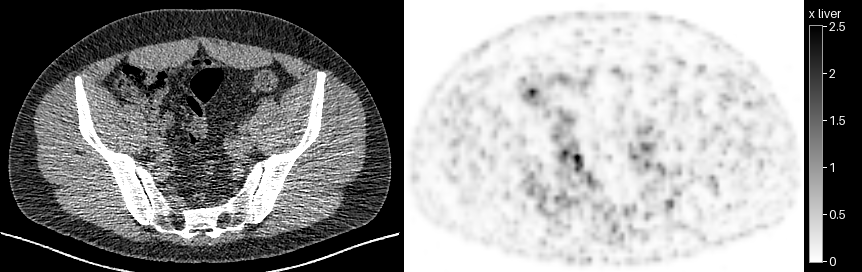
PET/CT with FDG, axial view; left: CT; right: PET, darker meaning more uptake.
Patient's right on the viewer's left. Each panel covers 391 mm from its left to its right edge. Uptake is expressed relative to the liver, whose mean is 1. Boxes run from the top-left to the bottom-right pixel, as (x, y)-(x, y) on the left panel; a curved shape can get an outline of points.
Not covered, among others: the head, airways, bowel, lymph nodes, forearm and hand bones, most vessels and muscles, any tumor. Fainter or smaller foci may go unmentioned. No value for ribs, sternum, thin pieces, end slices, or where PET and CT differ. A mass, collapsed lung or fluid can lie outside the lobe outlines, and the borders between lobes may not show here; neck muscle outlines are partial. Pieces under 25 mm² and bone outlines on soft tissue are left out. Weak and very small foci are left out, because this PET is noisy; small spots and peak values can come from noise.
Pelvic level.
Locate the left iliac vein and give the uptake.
At (230, 135)-(252, 154); mean uptake 1.0 times the liver's.
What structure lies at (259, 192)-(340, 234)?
Left gluteus maximus, mean uptake 0.2 times the liver's.
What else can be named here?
Left gluteus medius: (289, 91)-(361, 196); mean uptake 0.3 times the liver's
Right iliac artery: (148, 125)-(157, 134)
Right iliac vein: (148, 135)-(163, 151)
Left iliac artery: (238, 125)-(246, 133)
Right iliopsoas: (87, 85)-(146, 151); mean uptake 0.2 times the liver's
Sacrum: outline (256, 165) (260, 166) (261, 174) (252, 194) (252, 219) (244, 222) (240, 230) (224, 230) (213, 237) (205, 233) (204, 228) (199, 228) (198, 233) (184, 237) (172, 231) (159, 231) (150, 224) (152, 202) (142, 184) (139, 168) (149, 172) (164, 201) (169, 203) (171, 210) (166, 215) (169, 224) (181, 231) (185, 227) (182, 211) (224, 205) (244, 187) (247, 175); mean uptake 0.5 times the liver's
Left gluteus minimus: (312, 83)-(341, 151); mean uptake 0.2 times the liver's
Right gluteus maximus: outline (58, 191) (77, 192) (114, 208) (140, 225) (147, 237) (125, 236) (67, 210) (56, 199); mean uptake 0.1 times the liver's
Right gluteus minimus: outline (65, 86) (70, 86) (74, 98) (78, 133) (100, 159) (81, 153) (62, 131) (59, 98); mean uptake 0.2 times the liver's
Right ilium: outline (76, 75) (80, 75) (95, 130) (111, 148) (132, 158) (137, 168) (135, 174) (151, 206) (146, 224) (141, 224) (130, 213) (110, 165) (79, 130); mean uptake 0.5 times the liver's
Left ilium: outline (318, 72) (326, 75) (320, 130) (284, 177) (271, 211) (260, 222) (253, 222) (253, 195) (261, 182) (264, 162) (272, 155) (286, 151) (304, 131) (315, 104); mean uptake 0.4 times the liver's
Left iliopsoas: (245, 75)-(317, 153); mean uptake 0.2 times the liver's
Right gluteus medius: outline (53, 92) (60, 97) (58, 122) (64, 139) (76, 154) (115, 183) (120, 196) (114, 201) (107, 201) (83, 188) (56, 184) (42, 171) (36, 147) (36, 112) (41, 101); mean uptake 0.3 times the liver's